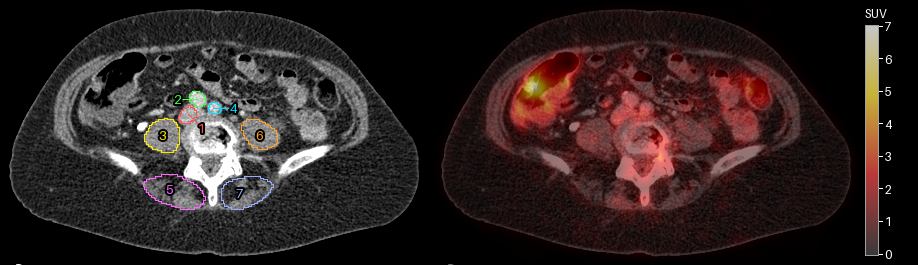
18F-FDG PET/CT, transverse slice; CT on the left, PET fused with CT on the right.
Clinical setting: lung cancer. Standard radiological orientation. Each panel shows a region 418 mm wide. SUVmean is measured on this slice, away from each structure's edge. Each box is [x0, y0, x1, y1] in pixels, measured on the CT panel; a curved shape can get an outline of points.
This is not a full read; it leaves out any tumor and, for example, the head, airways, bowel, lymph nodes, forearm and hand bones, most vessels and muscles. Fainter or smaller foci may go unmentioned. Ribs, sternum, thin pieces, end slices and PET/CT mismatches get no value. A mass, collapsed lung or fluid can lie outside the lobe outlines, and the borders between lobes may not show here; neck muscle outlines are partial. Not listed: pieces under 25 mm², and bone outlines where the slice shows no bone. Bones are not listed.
Level of the iliac crests.
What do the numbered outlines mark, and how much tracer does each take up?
1: right common iliac vein, SUVmean 2.2
2: right common iliac artery
3: right psoas, SUVmean 1.1
4: left common iliac artery
5: right deep back muscles, SUVmean 0.7
6: left psoas, SUVmean 1.0
7: left deep back muscles, SUVmean 0.6
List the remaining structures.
Left common iliac vein: [197, 110, 203, 117]
Further areas of uptake in the abdomen or pelvis: [92, 75, 113, 96]; peak SUV 6.5 in this picture.